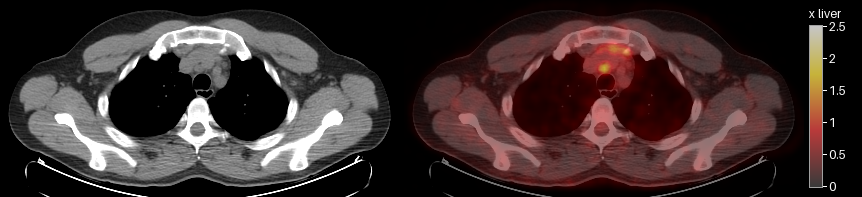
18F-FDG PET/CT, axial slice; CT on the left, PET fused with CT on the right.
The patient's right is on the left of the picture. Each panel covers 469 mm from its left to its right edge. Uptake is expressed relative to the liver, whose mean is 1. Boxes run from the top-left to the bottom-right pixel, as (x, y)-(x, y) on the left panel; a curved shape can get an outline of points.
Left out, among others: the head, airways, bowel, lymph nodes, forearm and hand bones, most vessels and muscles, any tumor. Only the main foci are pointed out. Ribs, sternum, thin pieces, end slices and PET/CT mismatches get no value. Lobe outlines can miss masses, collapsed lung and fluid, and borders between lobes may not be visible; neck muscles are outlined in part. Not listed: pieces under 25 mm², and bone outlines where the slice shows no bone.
Chest.
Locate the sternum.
At (172, 26)-(226, 44).
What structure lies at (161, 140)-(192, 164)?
Right deep back muscles, mean uptake 0.3 times the liver's.
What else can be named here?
Right upper lobe: (109, 53)-(195, 135); mean uptake 0.3 times the liver's
Left upper lobe: (208, 56)-(287, 139); mean uptake 0.3 times the liver's
Right ribs: (150, 52)-(157, 59) and (119, 57)-(137, 80) and (99, 96)-(107, 115) and (108, 128)-(134, 145)
Right scapula: outline (60, 112) (70, 114) (83, 134) (100, 143) (122, 149) (134, 163) (131, 164) (115, 151) (105, 150) (102, 153) (103, 168) (92, 167) (89, 149) (69, 126) (56, 120) (55, 116); mean uptake 0.4 times the liver's
Left scapula: outline (332, 109) (339, 111) (342, 120) (339, 124) (327, 127) (309, 149) (305, 167) (291, 167) (291, 148) (280, 151) (265, 164) (262, 163) (270, 150) (312, 132) (323, 116); mean uptake 0.3 times the liver's
Left deep back muscles: (201, 140)-(228, 162); mean uptake 0.3 times the liver's
Left ribs: (265, 62)-(279, 84) and (287, 100)-(296, 121) and (256, 134)-(281, 149)
Vertebrae (parts of two levels): (194, 99)-(204, 104) and outline (193, 102) (206, 106) (209, 127) (220, 132) (224, 138) (221, 140) (212, 136) (196, 152) (195, 146) (178, 134) (187, 125) (188, 108)
A focus of increased uptake lies in the chest, near the midline, at (196, 64)-(203, 71); peak uptake 1.7 times the liver's mean.